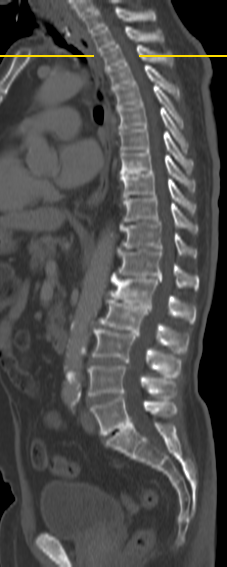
The yellow line on this side view shows where the following axial slice lies.
The line crosses the T3 vertebral body.
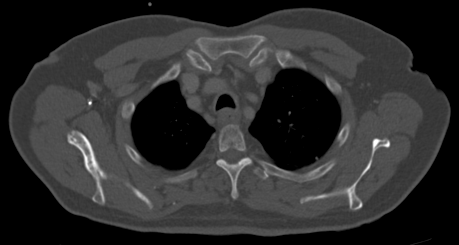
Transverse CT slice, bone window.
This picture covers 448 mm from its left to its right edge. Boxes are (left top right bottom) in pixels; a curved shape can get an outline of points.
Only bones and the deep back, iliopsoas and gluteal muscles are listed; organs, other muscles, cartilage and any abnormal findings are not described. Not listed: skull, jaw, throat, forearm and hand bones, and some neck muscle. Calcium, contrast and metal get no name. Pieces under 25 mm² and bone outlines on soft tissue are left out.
[{"structure": "T3 vertebra", "location": "(219 125 244 150) and outline 245,157 248,157 251,163 245,164 238,171 235,181 237,197 233,198 232,179 223,167 216,164 216,161 223,159 227,164 237,164"}, {"structure": "part of T4", "location": "(255 168 268 178)"}, {"structure": "left 1st rib", "location": "(276 51 306 69)"}, {"structure": "left 2nd rib", "location": "(326 77 340 93)"}, {"structure": "left 3rd rib", "location": "(338 124 348 146)"}, {"structure": "left 4th rib", "location": "outline 259,161 295,174 309,173 332,161 334,164 325,173 311,180 295,181 269,174"}, {"structure": "right 1st rib", "location": "(152 64 180 87)"}, {"structure": "right 2nd rib", "location": "(122 102 134 118)"}, {"structure": "right 3rd rib", "location": "(125 145 141 164)"}, {"structure": "right 4th rib", "location": "(169 172 195 181)"}, {"structure": "sternum", "location": "(195 35 265 59)"}, {"structure": "left clavicle", "location": "(250 46 271 66)"}, {"structure": "right clavicle", "location": "(185 48 211 70)"}, {"structure": "left scapula", "location": "outline 374,138 387,139 389,146 374,152 369,168 356,184 360,207 351,208 344,195 301,201 309,195 349,186 366,166"}, {"structure": "right scapula", "location": "outline 72,130 81,132 88,139 107,174 128,179 151,205 148,206 123,183 108,178 102,182 104,202 93,200 95,181 84,167 81,152 67,141 67,134"}, {"structure": "left deep back muscles", "location": "(239 170 269 197)"}, {"structure": "right deep back muscles", "location": "(195 168 229 195)"}]